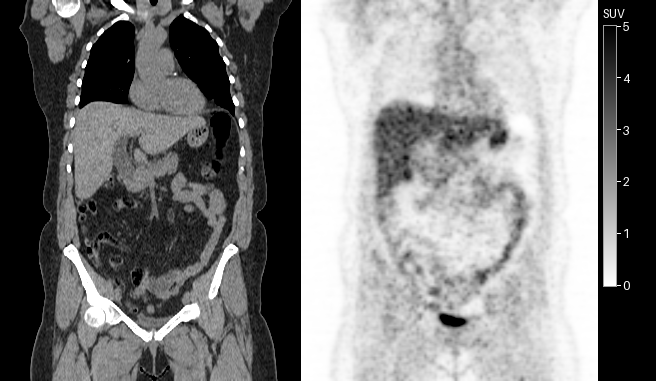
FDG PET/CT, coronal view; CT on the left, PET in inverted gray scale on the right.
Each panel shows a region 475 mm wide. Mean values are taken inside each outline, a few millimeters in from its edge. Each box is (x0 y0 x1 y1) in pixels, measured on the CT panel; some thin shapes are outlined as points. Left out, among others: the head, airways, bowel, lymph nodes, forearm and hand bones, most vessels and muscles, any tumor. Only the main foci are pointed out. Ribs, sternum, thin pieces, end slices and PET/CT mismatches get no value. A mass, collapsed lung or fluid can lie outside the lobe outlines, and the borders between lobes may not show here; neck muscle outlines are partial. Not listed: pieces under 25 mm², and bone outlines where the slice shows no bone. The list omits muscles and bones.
The plane lies in the middle of the trunk.
| Structure | Location | Uptake |
|---|---|---|
| urinary bladder | (137 313 168 327) | peak above SUV 5, the top of the scale |
| gallbladder | (114 148 119 160) | - |
| liver | (73 101 204 198) | SUVmean 3.2 |
| left lower lobe | (213 86 231 106) and (227 107 233 113) | - |
| right middle lobe | (80 73 132 104) | SUVmean 0.6 |
| left upper lobe | (169 15 228 98) and (222 99 233 108) | SUVmean 0.7 |
| right upper lobe | (84 21 133 74) | SUVmean 0.7 |
| pancreas | (127 154 177 192) | SUVmean 2.1 |
| stomach | (187 122 208 147) | SUVmean 3.6 |
| left thyroid lobe | (154 0 169 12) | SUVmean 1.4 |
| right thyroid lobe | (137 0 153 12) | - |
| myocardium | outline 169,77 186,77 198,86 205,98 205,104 200,112 173,113 164,110 159,102 159,94 169,105 181,111 193,111 200,104 196,90 189,83 168,82 167,79 | SUVmean 1.4 |
| right atrium | (129 77 157 110) | SUVmean 1.5 |
| left ventricle | (158 81 199 110) | SUVmean 1.6 |
| right ventricle | (156 101 159 108) | - |
| aorta | (136 28 166 87) | SUVmean 1.8 |
| left external iliac artery | (184 291 189 296) | - |
| right external iliac artery | (115 287 118 292) | - |
| left external iliac or femoral vein | (181 295 188 303) | - |
| right external iliac or femoral vein | (115 293 120 301) | - |
| portal and splenic vein | (130 131 138 136) and (157 171 163 174) | - |
| pulmonary artery | (156 49 173 70) | SUVmean 1.7 |